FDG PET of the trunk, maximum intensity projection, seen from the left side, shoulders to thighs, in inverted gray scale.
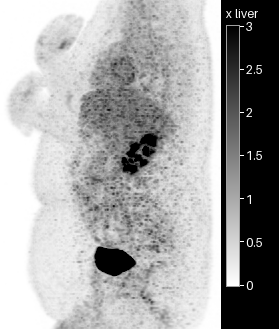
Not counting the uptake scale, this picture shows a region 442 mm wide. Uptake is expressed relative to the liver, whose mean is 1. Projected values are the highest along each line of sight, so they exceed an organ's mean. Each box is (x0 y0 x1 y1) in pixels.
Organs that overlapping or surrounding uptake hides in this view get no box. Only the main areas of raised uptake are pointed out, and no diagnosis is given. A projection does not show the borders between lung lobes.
Organs that stand out:
Heart: (82 44 149 91); peak uptake 2.6 times the liver's mean
Liver: (71 80 177 168); projected value about 1.6 x the liver's mean
Urinary bladder: (88 241 135 276); peak above 3 times the liver's mean, the top of the scale
Kidney region: (111 123 168 179); peak above 3 times the liver's mean, the top of the scale
Focal uptake at the level of the chest, at (129 71 135 79): peak uptake 2.5 times the liver's mean. A focus of increased uptake lies at the level of the chest, at (58 40 65 49); peak uptake 1.8 times the liver's mean.